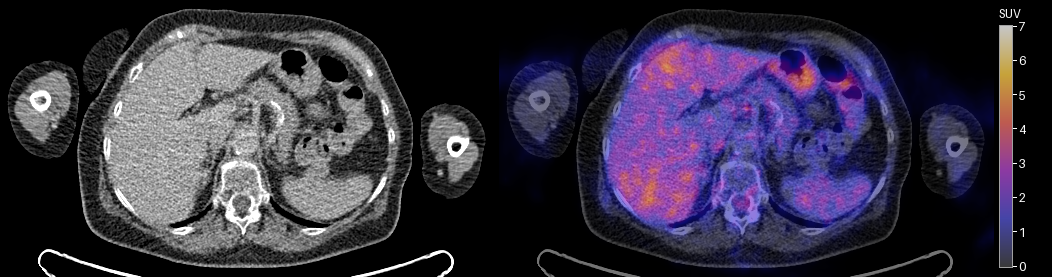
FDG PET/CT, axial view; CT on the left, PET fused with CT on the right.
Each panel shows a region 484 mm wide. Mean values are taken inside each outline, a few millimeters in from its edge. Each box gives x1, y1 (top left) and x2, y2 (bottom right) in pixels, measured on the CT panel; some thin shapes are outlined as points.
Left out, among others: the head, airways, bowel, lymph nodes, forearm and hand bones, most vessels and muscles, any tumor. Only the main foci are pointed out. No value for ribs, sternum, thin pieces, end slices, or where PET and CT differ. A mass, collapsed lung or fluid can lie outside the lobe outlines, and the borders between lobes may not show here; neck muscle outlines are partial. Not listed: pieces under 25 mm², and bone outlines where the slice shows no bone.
The slice passes through the abdomen.
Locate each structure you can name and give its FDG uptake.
Structures:
Left adrenal: x1=266 y1=142 x2=271 y2=153 and x1=267 y1=159 x2=277 y2=167
Right adrenal: x1=204 y1=145 x2=220 y2=165
Right kidney: x1=196 y1=170 x2=209 y2=185
Liver: x1=112 y1=42 x2=275 y2=222; mean SUV 2.6
Lower lobe of the left lung: x1=273 y1=203 x2=314 y2=226
Pancreas: outline 261,77 271,82 280,93 288,94 297,111 299,124 292,134 286,161 276,153 280,152 278,125 284,117 275,119 272,108 277,110 280,105 274,101 264,104 246,96 250,83; mean SUV 1.6, below the liver
Spleen: x1=283 y1=174 x2=371 y2=219; mean SUV 2.0, below the liver
Stomach with its contents: x1=270 y1=48 x2=320 y2=96; mean SUV 2.8; in or next to it: SUV up to 4.7 here
Aorta: x1=232 y1=130 x2=259 y2=153; mean SUV 1.5, below the liver
IVC: x1=207 y1=120 x2=232 y2=145; mean SUV 1.8, below the liver
Portal or splenic vein: x1=183 y1=102 x2=235 y2=122 and x1=269 y1=128 x2=277 y2=141; mean SUV 1.5, below the liver
Left paraspinal muscles: x1=249 y1=219 x2=299 y2=247; mean SUV 0.4
Right paraspinal muscles: x1=187 y1=219 x2=237 y2=247; mean SUV 0.5
Left humerus: x1=447 y1=136 x2=468 y2=156; mean SUV 0.5
Right humerus: x1=30 y1=90 x2=50 y2=111; mean SUV 0.4
Vertebrae (parts of two levels): x1=220 y1=162 x2=263 y2=216 and x1=227 y1=214 x2=257 y2=233; mean SUV 1.4
Right ribs: x1=130 y1=63 x2=142 y2=79 and x1=115 y1=102 x2=122 y2=115 and x1=104 y1=136 x2=109 y2=156 and x1=115 y1=188 x2=132 y2=210 and x1=172 y1=227 x2=191 y2=233
Left ribs: x1=381 y1=100 x2=388 y2=113 and x1=389 y1=128 x2=394 y2=141 and x1=370 y1=177 x2=386 y2=199 and x1=264 y1=195 x2=268 y2=201 and x1=304 y1=228 x2=325 y2=233